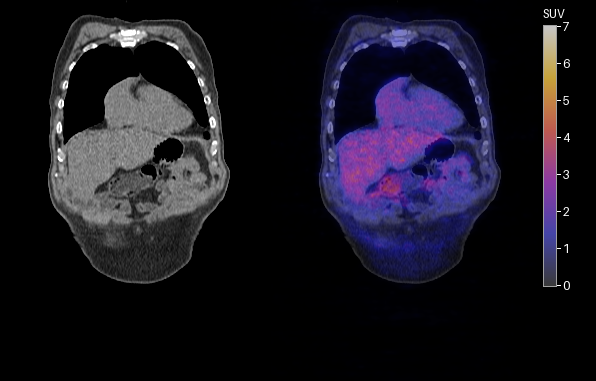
FDG PET/CT, coronal view; left: CT; right: fused PET/CT.
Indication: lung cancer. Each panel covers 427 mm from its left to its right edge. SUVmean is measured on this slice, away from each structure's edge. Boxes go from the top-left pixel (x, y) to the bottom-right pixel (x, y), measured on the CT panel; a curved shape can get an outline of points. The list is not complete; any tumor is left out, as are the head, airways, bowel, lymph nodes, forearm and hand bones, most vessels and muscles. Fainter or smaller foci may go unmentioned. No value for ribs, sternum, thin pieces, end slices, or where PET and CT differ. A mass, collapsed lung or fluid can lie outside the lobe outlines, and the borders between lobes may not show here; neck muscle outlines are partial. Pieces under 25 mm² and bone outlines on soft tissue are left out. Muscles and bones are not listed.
The plane lies in the front part of the trunk.
Liver, (67, 128) to (165, 202), SUVmean about 2.5. Left lower lobe: (204, 133) to (207, 136). Right lower lobe: (64, 137) to (68, 140). Right middle lobe, (64, 83) to (111, 136), SUVmean about 0.2. Left upper lobe, (135, 41) to (207, 125), SUVmean about 0.2. Right upper lobe, (68, 45) to (137, 87), SUVmean about 0.3. Stomach (151, 137) to (182, 164): SUVmean about 1.1. The myocardium is at (172, 107) to (193, 127). The right atrium is at (104, 83) to (142, 125), SUVmean about 2.1. The right ventricle is at (128, 84) to (180, 132), SUVmean about 1.8.